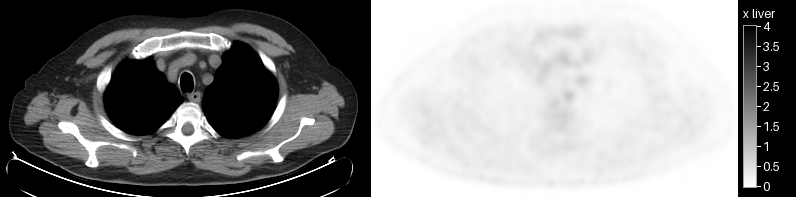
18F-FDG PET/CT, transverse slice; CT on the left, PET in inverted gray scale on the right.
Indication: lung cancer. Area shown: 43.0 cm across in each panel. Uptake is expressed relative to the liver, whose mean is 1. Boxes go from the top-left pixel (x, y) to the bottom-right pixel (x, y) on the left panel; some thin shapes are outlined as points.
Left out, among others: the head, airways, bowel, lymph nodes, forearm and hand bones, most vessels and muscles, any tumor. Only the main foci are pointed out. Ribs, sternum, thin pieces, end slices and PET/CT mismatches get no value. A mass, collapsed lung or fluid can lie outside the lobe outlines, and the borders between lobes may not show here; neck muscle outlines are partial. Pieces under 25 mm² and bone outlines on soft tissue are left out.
Chest.
Left upper lobe, (202, 42) to (277, 137), mean uptake 0.2 times the liver's. Right upper lobe (105, 57) to (182, 134): mean uptake 0.2 times the liver's. The left deep back muscles are at (191, 142) to (216, 160), mean uptake 0.3 times the liver's. Right deep back muscles, (154, 139) to (182, 161), mean uptake 0.4 times the liver's. Left scapula at outline (302, 118) (311, 118) (313, 122) (303, 125) (295, 137) (281, 145) (279, 152) (282, 160) (277, 161) (268, 153) (238, 158) (245, 151) (267, 147) (270, 149) (292, 137) (297, 132). The right scapula is at outline (62, 121) (73, 122) (88, 139) (126, 144) (129, 148) (125, 150) (116, 145) (102, 144) (94, 151) (96, 164) (87, 165) (87, 151) (73, 134) (64, 132) (59, 127), mean uptake 0.4 times the liver's. The sternum is at (159, 32) to (212, 50). Vertebrae (parts of two levels) at (176, 102) to (200, 115) and outline (179, 117) (199, 120) (199, 127) (211, 138) (195, 141) (186, 151) (179, 142) (162, 135) (165, 130) (175, 129). The right ribs are at (133, 43) to (147, 59) and (97, 70) to (109, 90) and (164, 115) to (175, 126) and (102, 119) to (132, 140). The left ribs are at (260, 53) to (275, 73) and (269, 98) to (284, 128) and (201, 118) to (213, 133).